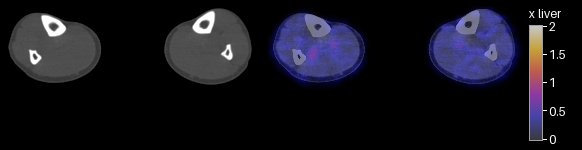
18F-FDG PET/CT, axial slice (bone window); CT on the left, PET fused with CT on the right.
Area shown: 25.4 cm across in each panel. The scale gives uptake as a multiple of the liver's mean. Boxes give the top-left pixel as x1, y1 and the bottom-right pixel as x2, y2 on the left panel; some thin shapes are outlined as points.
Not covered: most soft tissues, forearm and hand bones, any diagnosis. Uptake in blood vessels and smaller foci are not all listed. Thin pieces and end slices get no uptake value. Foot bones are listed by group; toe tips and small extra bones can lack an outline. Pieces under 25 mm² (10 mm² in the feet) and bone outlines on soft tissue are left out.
The slice passes through the lower legs.
Anatomy and uptake:
- Left fibula: x1=221 y1=44 x2=233 y2=60
- Right fibula: x1=28 y1=49 x2=41 y2=64
- Left tibia: x1=192 y1=10 x2=215 y2=34; mean uptake 0.1 times the liver's
- Right tibia: x1=41 y1=14 x2=66 y2=37; mean uptake 0.1 times the liver's